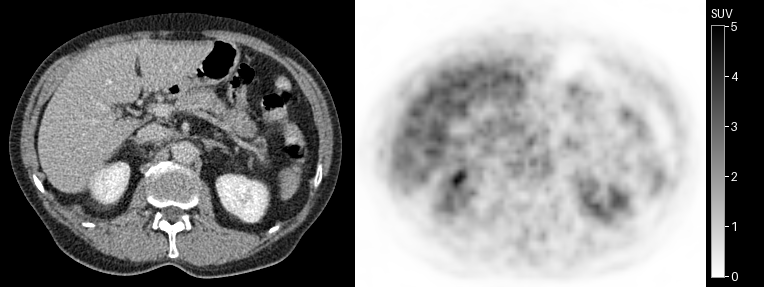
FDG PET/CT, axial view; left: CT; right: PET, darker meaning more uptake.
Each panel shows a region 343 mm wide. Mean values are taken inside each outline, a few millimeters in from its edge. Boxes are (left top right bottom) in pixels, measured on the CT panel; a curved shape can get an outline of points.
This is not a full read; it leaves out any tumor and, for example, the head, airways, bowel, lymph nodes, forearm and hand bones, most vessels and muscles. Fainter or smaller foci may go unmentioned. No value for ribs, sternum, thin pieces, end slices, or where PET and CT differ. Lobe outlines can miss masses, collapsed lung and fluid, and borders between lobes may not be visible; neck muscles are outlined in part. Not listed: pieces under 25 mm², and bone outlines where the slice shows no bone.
Abdomen.
Structures:
- Left adrenal: (204 139 226 150)
- Left kidney: (216 174 269 223); mean SUV 2.3
- Right kidney: (88 161 130 204); mean SUV 2.4
- Liver: (37 40 211 191); mean SUV 2.2
- Pancreas: outline 196,88 210,88 225,107 244,111 255,124 255,136 240,136 220,124 210,110 195,106 179,110 173,106 177,96 and (254 137 266 161); mean SUV 1.1
- Spleen: (281 168 297 197)
- Stomach with its contents: (165 40 239 96); mean SUV 0.4
- Aorta: (173 141 196 163); mean SUV 1.6
- IVC: (136 124 164 141); mean SUV 2.1
- Portal or splenic vein: outline 191,107 215,117 220,125 229,128 237,137 255,149 239,146 226,130 185,110 and (148 104 175 116)
- Left paraspinal muscles: (179 230 252 263); mean SUV 0.8
- Right paraspinal muscles: (93 228 166 258); mean SUV 0.8
- Left psoas muscle: (200 190 212 218)
- Right psoas muscle: (131 185 144 212)
- Vertebrae (parts of two levels): (147 162 183 176) and (150 199 196 207) and (153 213 161 229) and (182 214 190 229) and outline 160,221 170,225 177,222 183,224 184,229 177,230 173,239 178,253 176,257 168,255 170,253 170,236 166,230 160,229
- Right ribs: (33 174 42 190) and (82 222 93 226)
- Left rib: (314 164 321 184)
Increased uptake in or close to the right kidney lies at (99 173 108 184); SUV up to 4.9 here.